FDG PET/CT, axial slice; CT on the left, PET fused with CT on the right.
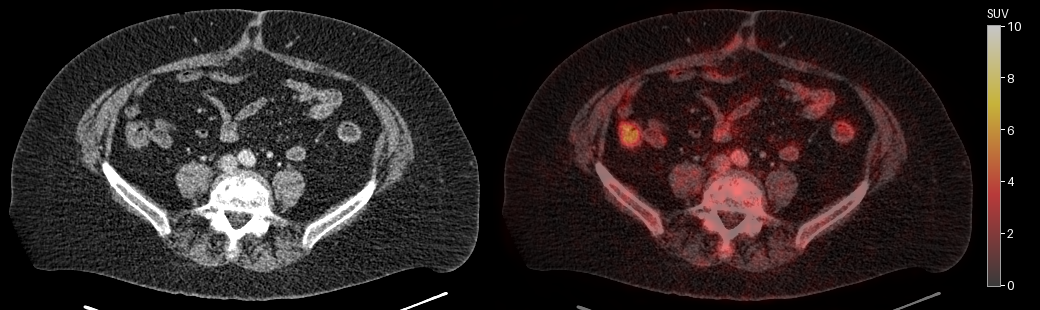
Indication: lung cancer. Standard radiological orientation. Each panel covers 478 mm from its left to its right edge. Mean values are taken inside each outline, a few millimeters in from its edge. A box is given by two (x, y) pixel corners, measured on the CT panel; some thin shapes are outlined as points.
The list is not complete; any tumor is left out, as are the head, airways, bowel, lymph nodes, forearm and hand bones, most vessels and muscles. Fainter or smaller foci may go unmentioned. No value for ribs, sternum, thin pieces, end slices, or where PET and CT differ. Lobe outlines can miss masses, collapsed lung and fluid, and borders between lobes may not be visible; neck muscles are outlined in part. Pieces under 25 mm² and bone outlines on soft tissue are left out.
Lower abdomen, at the iliac crests.
| Structure | Location | Uptake |
|---|---|---|
| left common iliac artery | (246, 156)-(255, 166) | - |
| inferior vena cava | (221, 154)-(237, 170) | - |
| left deep back muscles | (241, 237)-(297, 270) | SUVmean 0.9 |
| right deep back muscles | (173, 225)-(226, 266) | SUVmean 0.8 |
| right gluteus medius | outline (107, 190) (112, 190) (118, 194) (122, 200) (125, 200) (130, 207) (143, 216) (143, 220) (138, 220) (119, 209) (107, 195) | - |
| left psoas | (273, 170)-(303, 204) | SUVmean 1.2 |
| right psoas | (176, 164)-(211, 195) | SUVmean 1.6 |
| left ilium | outline (373, 174) (375, 186) (366, 203) (306, 249) (303, 246) (306, 228) (359, 193) | SUVmean 1.5 |
| right ilium | outline (104, 160) (136, 193) (166, 214) (169, 233) (159, 235) (152, 222) (110, 184) (102, 172) | SUVmean 1.8 |
| vertebra | (193, 179)-(286, 247) | SUVmean 2.1 |
There is also increased uptake at (131, 127)-(143, 141) (peak SUV 5.6 in this picture), outside the named organs.